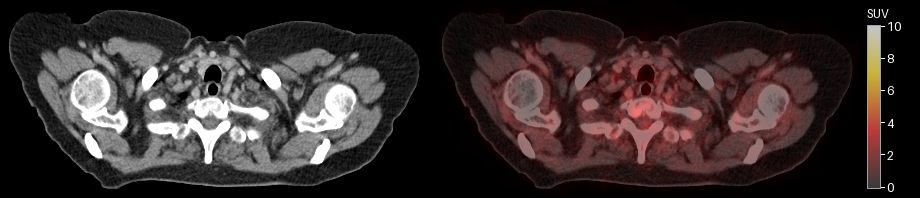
FDG PET/CT, transverse slice; CT on the left, PET fused with CT on the right.
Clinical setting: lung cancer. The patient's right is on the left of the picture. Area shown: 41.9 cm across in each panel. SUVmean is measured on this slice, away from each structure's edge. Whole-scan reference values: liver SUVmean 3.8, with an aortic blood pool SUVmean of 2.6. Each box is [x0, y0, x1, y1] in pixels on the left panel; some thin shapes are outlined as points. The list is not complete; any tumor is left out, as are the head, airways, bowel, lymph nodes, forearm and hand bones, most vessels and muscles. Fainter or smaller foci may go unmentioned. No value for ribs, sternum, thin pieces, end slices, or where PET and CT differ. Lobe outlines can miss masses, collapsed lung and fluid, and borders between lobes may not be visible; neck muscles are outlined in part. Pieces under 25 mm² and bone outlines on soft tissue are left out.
The slice passes through the thoracic inlet.
| Structure | Location | Uptake |
|---|---|---|
| left thyroid lobe | [212, 58, 233, 69] | - |
| right thyroid lobe | [197, 59, 211, 75] | - |
| left deep back muscles | [214, 137, 242, 163] | SUVmean about 1.3 |
| right deep back muscles | [174, 134, 200, 158] | SUVmean about 1.4 |
| left clavicle | [261, 69, 279, 90] | - |
| right clavicle | [142, 67, 157, 90] | - |
| left humerus | [323, 84, 355, 121] | SUVmean about 0.6 |
| right humerus | [70, 70, 109, 113] | SUVmean about 0.6 |
| left scapula | outline 322,109 344,122 325,132 330,146 323,159 314,163 312,158 322,139 317,133 300,130 296,119 303,111 315,117 | SUVmean about 1.2 |
| right scapula | [81, 107, 126, 130] and [84, 133, 100, 157] | SUVmean about 1.1 |
| vertebrae (parts of two levels) | [195, 97, 227, 116] and [172, 119, 199, 138] and outline 226,122 230,126 217,136 211,148 210,163 206,163 205,145 200,134 191,125 200,125 211,131 and [231, 127, 245, 141] | SUVmean about 2.5 |
| right ribs | [151, 101, 165, 109] and [148, 123, 177, 133] | - |
| left ribs | [231, 107, 267, 118] and [244, 130, 257, 138] | - |